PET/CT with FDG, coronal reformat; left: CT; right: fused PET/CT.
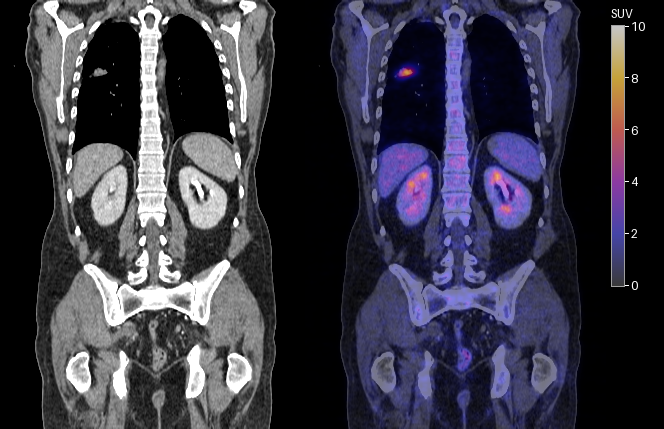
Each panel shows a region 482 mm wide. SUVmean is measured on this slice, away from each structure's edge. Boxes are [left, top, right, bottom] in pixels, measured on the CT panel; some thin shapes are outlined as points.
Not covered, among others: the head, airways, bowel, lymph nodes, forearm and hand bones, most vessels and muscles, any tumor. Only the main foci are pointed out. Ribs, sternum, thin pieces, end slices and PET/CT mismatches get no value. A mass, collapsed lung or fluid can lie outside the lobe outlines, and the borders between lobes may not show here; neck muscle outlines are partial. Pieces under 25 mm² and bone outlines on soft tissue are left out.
The plane lies in the back part of the trunk.
Anatomy and uptake:
- Left kidney: [178, 167, 226, 229]; SUVmean about 2.7
- Right kidney: [91, 165, 127, 226]; SUVmean about 3.4
- Liver: [72, 142, 122, 198]; SUVmean about 2.5
- Left lower lobe: [165, 62, 232, 141]; SUVmean about 0.4
- Right lower lobe: [72, 62, 139, 156]; SUVmean about 0.4
- Left upper lobe: [162, 15, 219, 74]; SUVmean about 0.3
- Right upper lobe: [82, 19, 139, 78]; SUVmean about 0.4
- Spleen: [182, 133, 237, 181]; SUVmean about 2.1
- Aorta: [157, 58, 166, 87]
- Left deep back muscles: [154, 0, 171, 10]; SUVmean about 1.1
- Right deep back muscles: [127, 0, 144, 12]; SUVmean about 1.0
- Right gluteus maximus: [53, 328, 60, 344]
- Left gluteus medius: [214, 268, 259, 353]; SUVmean about 0.7
- Right gluteus medius: [56, 270, 100, 355]; SUVmean about 0.8
- Left psoas: [166, 197, 185, 259]; SUVmean about 0.9
- Left iliopsoas: [197, 274, 203, 278]
- Right psoas: [118, 197, 135, 258]; SUVmean about 0.8
- Left ilium: [193, 260, 230, 325]; SUVmean about 1.3
- Left hip bone: [186, 345, 204, 398]; SUVmean about 1.3
- Right ilium: [83, 264, 120, 325]; SUVmean about 1.4
- Right hip bone: [112, 350, 127, 398]; SUVmean about 1.1
- Sacrum: [117, 283, 194, 321]; SUVmean about 1.4
- Left femur: [227, 352, 250, 392]; SUVmean about 0.4
- Right femur: [67, 352, 89, 392]; SUVmean about 0.4
- Left scapula: outline 236,21 239,22 237,36 238,63 246,90 244,121 241,121 241,82 238,76 236,43 234,37 220,27 221,24 231,26 and [239, 0, 254, 12]; SUVmean about 0.8
- Right scapula: outline 49,0 55,0 57,4 55,14 68,28 81,24 80,29 72,31 64,41 61,99 63,119 61,123 57,115 57,97 60,93 62,37 57,29 57,22 44,6; SUVmean about 1.0
- Vertebrae (parts of 18 levels): [147, 0, 151, 3] and [138, 6, 160, 16] and [138, 15, 160, 33] and [140, 36, 157, 50] and [140, 49, 157, 63] and [140, 64, 155, 78] and [142, 79, 155, 93] and [140, 92, 157, 106] and [140, 107, 158, 121] and [140, 122, 160, 136] and [139, 139, 162, 153] and [139, 155, 163, 171] and [136, 174, 165, 190] and [137, 193, 165, 211] and [139, 214, 164, 226] and [139, 236, 144, 244] and [160, 236, 165, 243] and [135, 251, 146, 265] and [159, 251, 171, 263] and [159, 266, 179, 282] and [128, 268, 145, 284] and [146, 285, 155, 287]; SUVmean about 2.4
- Right ribs: [131, 19, 138, 23] and [88, 22, 97, 33] and [80, 41, 85, 50] and [76, 56, 81, 66] and [73, 73, 79, 81] and [71, 88, 77, 98] and [71, 107, 75, 119] and [68, 133, 73, 143] and [65, 157, 70, 171] and [67, 189, 70, 201] and [75, 227, 79, 235]
- Left ribs: [162, 17, 167, 21] and [203, 22, 210, 33] and [215, 41, 221, 50] and [219, 54, 224, 61] and [223, 69, 228, 78] and [225, 84, 231, 93] and [227, 101, 232, 110] and [230, 124, 234, 136] and [236, 152, 240, 166] and [239, 187, 242, 198] and [234, 217, 238, 226]
On PET there is increased uptake at [185, 170, 201, 186], [195, 204, 205, 213] and [212, 189, 213, 192], in or next to the left kidney (brightest of these: peak SUV 7.2 in this picture). On PET there is increased uptake at [102, 170, 122, 192], [102, 206, 110, 213] and [115, 193, 119, 198], in or next to the right kidney (brightest of these: peak SUV 6.8 in this picture).
There is a focus of increased uptake in the right lung field, in or next to the right lower lobe (peak SUV 7.5 in this picture), at [93, 67, 109, 78].